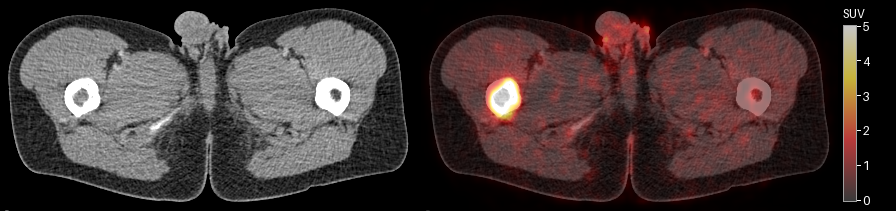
FDG PET/CT, transverse slice; left: CT; right: fused PET/CT.
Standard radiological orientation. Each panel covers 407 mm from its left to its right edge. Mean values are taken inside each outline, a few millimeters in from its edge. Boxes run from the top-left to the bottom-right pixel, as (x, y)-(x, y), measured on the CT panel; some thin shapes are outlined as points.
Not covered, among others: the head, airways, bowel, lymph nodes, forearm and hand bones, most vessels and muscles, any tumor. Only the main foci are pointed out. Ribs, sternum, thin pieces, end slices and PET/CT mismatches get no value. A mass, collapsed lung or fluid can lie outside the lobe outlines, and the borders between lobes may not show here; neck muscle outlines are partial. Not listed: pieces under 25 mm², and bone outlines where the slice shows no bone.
Upper thighs.
The left gluteus maximus is at (251, 127)-(350, 177), SUVmean about 0.5. Right gluteus maximus, (62, 129)-(163, 177), SUVmean about 0.5. Right ischium at (153, 122)-(160, 128). The left femur is at (315, 77)-(349, 115), SUVmean about 0.9. Right femur (64, 78)-(99, 116): no mean, as the focus overlaps it.
There is a focus of increased uptake in the right femur (peak over SUV 5, where the scale ends), at (70, 80)-(96, 115).